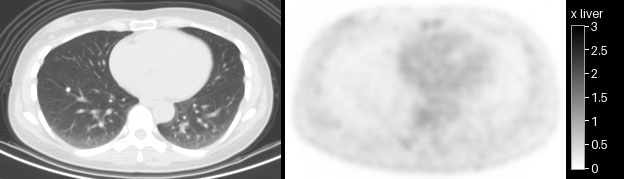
PET/CT with FDG, transverse slice (lung window); left: CT; right: PET, darker meaning more uptake.
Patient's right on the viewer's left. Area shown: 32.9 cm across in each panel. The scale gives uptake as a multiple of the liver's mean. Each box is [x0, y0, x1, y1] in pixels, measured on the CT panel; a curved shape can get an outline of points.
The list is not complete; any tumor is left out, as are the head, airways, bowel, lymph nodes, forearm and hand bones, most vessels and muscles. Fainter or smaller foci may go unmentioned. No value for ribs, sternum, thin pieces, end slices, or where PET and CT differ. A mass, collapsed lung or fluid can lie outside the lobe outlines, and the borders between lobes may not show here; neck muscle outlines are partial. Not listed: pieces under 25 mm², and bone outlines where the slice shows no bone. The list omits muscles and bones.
The slice passes through the chest.
| Structure | Location | Uptake |
|---|---|---|
| left lower lobe | [157, 84, 243, 148] | mean uptake 0.3 times the liver's |
| right lower lobe | [37, 66, 137, 147] | mean uptake 0.3 times the liver's |
| right middle lobe | [42, 30, 131, 82] | mean uptake 0.2 times the liver's |
| left upper lobe | [180, 26, 243, 96] | mean uptake 0.2 times the liver's |
| myocardium | outline 188,42 199,43 207,49 210,67 205,80 193,93 177,98 172,94 186,89 199,75 203,65 201,54 190,48 170,60 153,62 | - |
| left atrium | [133, 73, 171, 97] | mean uptake 0.8 times the liver's |
| right atrium | [109, 41, 148, 85] | mean uptake 0.7 times the liver's |
| left ventricle | [153, 49, 202, 92] | mean uptake 0.7 times the liver's |
| right ventricle | [135, 30, 189, 62] | mean uptake 0.7 times the liver's |
| aorta | [154, 101, 173, 121] | mean uptake 0.7 times the liver's |